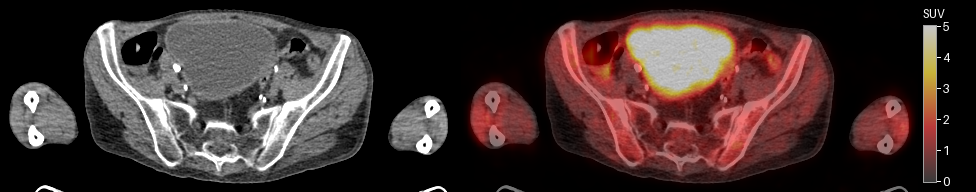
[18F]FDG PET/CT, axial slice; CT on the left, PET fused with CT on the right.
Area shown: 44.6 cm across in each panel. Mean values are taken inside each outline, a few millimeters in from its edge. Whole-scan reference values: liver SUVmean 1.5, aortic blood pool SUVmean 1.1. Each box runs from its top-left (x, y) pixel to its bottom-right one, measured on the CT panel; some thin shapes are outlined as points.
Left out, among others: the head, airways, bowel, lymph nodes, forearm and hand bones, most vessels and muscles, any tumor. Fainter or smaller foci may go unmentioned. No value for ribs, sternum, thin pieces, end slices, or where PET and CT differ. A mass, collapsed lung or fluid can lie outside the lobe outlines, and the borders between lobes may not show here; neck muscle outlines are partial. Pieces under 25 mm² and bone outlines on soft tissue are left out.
Pelvis.
[{"structure": "urinary bladder", "location": "(166, 19) to (272, 94)", "uptake": "peak above SUV 5, the top of the scale"}, {"structure": "right iliac artery", "location": "(173, 64) to (180, 71)"}, {"structure": "left iliac vein", "location": "(267, 81) to (278, 97)"}, {"structure": "right iliac vein", "location": "(171, 77) to (181, 91)"}, {"structure": "left deep back muscles", "location": "(225, 164) to (244, 173)"}, {"structure": "right deep back muscles", "location": "(187, 157) to (212, 171)", "uptake": "SUVmean 0.7"}, {"structure": "left gluteus maximus", "location": "(285, 134) to (335, 163)", "uptake": "SUVmean 0.7"}, {"structure": "right gluteus maximus", "location": "(122, 130) to (153, 157)", "uptake": "SUVmean 0.7"}, {"structure": "left gluteus medius", "location": "outline (356, 64) (363, 69) (364, 85) (351, 114) (337, 125) (328, 126) (300, 142) (291, 142) (305, 121) (341, 96)", "uptake": "SUVmean 1.0"}, {"structure": "right gluteus medius", "location": "outline (91, 63) (140, 115) (149, 132) (146, 139) (133, 133) (105, 105) (91, 77)", "uptake": "SUVmean 0.9"}, {"structure": "left gluteus minimus", "location": "outline (350, 47) (357, 60) (346, 86) (334, 100) (313, 111) (313, 107) (338, 80) (345, 53)", "uptake": "SUVmean 0.8"}, {"structure": "right gluteus minimus", "location": "(96, 46) to (120, 89)"}, {"structure": "left iliopsoas", "location": "outline (332, 47) (317, 85) (300, 99) (287, 99) (276, 83) (276, 73) (282, 64) (294, 67) (301, 77) (320, 66)", "uptake": "SUVmean 0.9"}, {"structure": "right iliopsoas", "location": "(121, 57) to (172, 96)", "uptake": "SUVmean 1.2"}, {"structure": "left ilium", "location": "outline (341, 35) (349, 38) (349, 45) (334, 85) (301, 118) (283, 154) (274, 163) (259, 169) (258, 160) (279, 109) (288, 101) (300, 100) (318, 85)", "uptake": "SUVmean 1.6"}, {"structure": "right ilium", "location": "outline (110, 21) (113, 23) (115, 54) (124, 79) (145, 97) (163, 101) (167, 125) (180, 149) (175, 165) (167, 165) (156, 153) (141, 107) (111, 77) (105, 66) (98, 29)", "uptake": "SUVmean 1.6"}, {"structure": "sacrum", "location": "(164, 101) to (277, 169)", "uptake": "SUVmean 1.1"}]